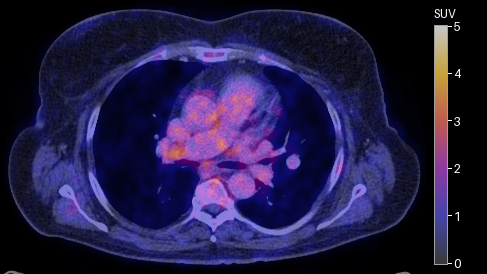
FDG PET/CT, axial view; PET fused with CT.
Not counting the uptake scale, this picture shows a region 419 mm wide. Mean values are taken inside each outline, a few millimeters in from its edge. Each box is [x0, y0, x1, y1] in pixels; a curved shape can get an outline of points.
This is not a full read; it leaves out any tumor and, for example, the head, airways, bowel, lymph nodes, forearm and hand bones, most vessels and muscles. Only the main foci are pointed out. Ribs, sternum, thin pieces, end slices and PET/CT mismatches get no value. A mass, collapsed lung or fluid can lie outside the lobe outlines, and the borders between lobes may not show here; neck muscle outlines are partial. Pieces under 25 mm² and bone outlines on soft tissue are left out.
The slice passes through the chest.
| Structure | Location | Uptake |
|---|---|---|
| lower lobe of the left lung | [238, 177, 325, 226] | mean SUV 0.7 |
| lower lobe of the right lung | [97, 167, 197, 228] | mean SUV 0.5 |
| middle lobe of the right lung | [109, 123, 122, 131] | - |
| upper lobe of the left lung | [265, 67, 334, 179] | mean SUV 0.5 |
| upper lobe of the right lung | [94, 61, 199, 174] | mean SUV 0.4 |
| aorta | [185, 95, 216, 126] and [228, 172, 254, 199] | mean SUV 2.0 |
| pulmonary artery | outline 234,74 250,75 264,89 236,129 237,137 245,141 270,170 270,177 265,180 249,173 235,159 231,145 211,156 188,157 182,154 183,144 192,135 213,127 222,117 223,84 | mean SUV 1.9 |
| left paraspinal muscles | [218, 223, 251, 242] | mean SUV 0.9 |
| right paraspinal muscles | [177, 223, 208, 242] | mean SUV 0.7 |
| left scapula | [318, 184, 365, 227] | - |
| right scapula | [59, 185, 106, 230] | - |
| sternum | [196, 47, 233, 61] | - |
| vertebra | [196, 180, 229, 205] and [196, 212, 232, 230] | mean SUV 1.9 |
| right ribs | [137, 57, 156, 66] and [88, 107, 97, 140] and [89, 174, 113, 216] and [181, 200, 198, 224] | - |
| left ribs | [271, 61, 293, 71] and [328, 103, 339, 131] and [329, 152, 342, 191] and outline 231,203 232,203 236,211 242,217 243,217 246,220 249,221 251,223 259,227 261,227 262,229 267,229 268,231 276,231 277,232 278,231 284,231 285,229 288,229 289,227 294,226 295,224 297,223 299,223 300,221 302,220 304,220 305,218 306,217 308,217 309,215 310,215 310,216 309,216 307,218 307,219 306,219 304,221 304,222 303,222 301,224 301,225 299,225 298,226 295,226 294,228 292,228 291,230 289,230 288,231 283,231 282,233 268,233 267,231 258,230 255,228 253,228 245,222 237,218 232,212 230,208 230,205 | - |